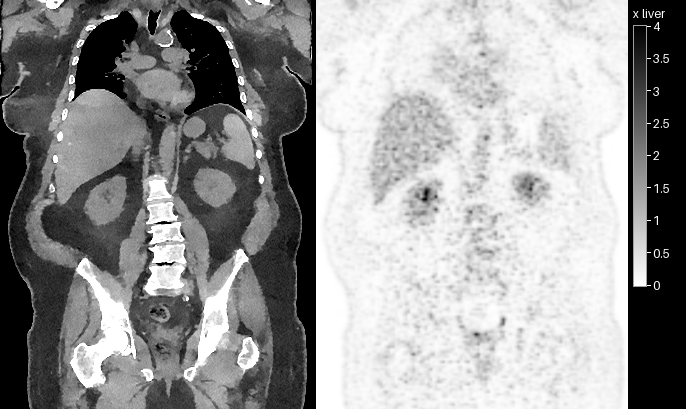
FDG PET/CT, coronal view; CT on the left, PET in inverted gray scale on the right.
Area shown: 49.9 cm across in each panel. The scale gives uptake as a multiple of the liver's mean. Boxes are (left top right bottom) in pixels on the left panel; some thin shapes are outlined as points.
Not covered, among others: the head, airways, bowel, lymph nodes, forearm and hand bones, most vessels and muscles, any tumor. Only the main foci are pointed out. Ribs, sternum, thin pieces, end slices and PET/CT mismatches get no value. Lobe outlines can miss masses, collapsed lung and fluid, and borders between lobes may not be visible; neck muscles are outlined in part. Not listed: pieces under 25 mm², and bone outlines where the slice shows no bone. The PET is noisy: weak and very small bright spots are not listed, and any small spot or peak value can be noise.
The plane lies in the middle of the trunk.
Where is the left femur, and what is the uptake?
At (238 336 258 370) and (208 330 226 345); mean uptake 0.2 times the liver's.
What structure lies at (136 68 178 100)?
Left atrium, mean uptake 0.8 times the liver's.
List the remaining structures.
Left iliac vein: (180 278 192 294)
Inferior vena cava: (132 119 145 149) and (136 101 143 105)
Left scapula: (246 0 249 3)
Right kidney: (85 174 125 224); mean uptake 1.2 times the liver's
Liver: (54 88 139 203); here 1.0 times the whole liver's mean
Left inferior pubic (ischiopubic) ramus and ischium: (183 365 195 379); mean uptake 0.2 times the liver's
Right scapula: (44 0 62 8)
Left gluteus medius: (236 264 264 334); mean uptake 0.2 times the liver's
Stomach: (182 116 205 135); mean uptake 0.5 times the liver's
Left ilium and acetabulum: outline 238,249 242,249 247,256 247,260 237,270 226,294 225,313 228,329 219,336 215,348 203,360 198,360 198,343 206,301 218,292 229,277 235,265; mean uptake 0.4 times the liver's
Left gluteus minimus: (227 288 238 333); mean uptake 0.2 times the liver's
Right ribs: (104 15 117 19) and (85 25 95 30) and (77 40 82 47) and (72 56 78 64) and (69 75 73 83) and (68 90 73 100) and (62 109 67 119) and (57 131 61 140) and (53 155 56 162) and (49 184 53 192)
Left kidney: (194 168 235 205); mean uptake 1.3 times the liver's
Right adrenal gland: (131 149 139 159)
Left gluteus maximus: (249 398 255 408)
Left humerus: (252 0 270 4)
Aorta: (159 124 174 174) and (154 31 172 44); mean uptake 1.0 times the liver's
Myocardium: (172 88 191 105)
Left adrenal gland: (183 155 187 162)
Right upper lobe: (77 11 135 70); mean uptake 0.2 times the liver's
Right gluteus minimus: (80 283 99 340); mean uptake 0.2 times the liver's
Vertebrae (parts of five levels): (147 179 170 199) and (146 201 176 222) and (149 223 183 243) and (151 244 185 262) and (147 265 183 287); mean uptake 0.8 times the liver's
Pancreas: (198 140 217 155); mean uptake 0.5 times the liver's
Right ilium and acetabulum: outline 82,258 88,261 94,278 102,286 104,292 125,309 132,336 132,344 134,345 134,355 131,352 123,353 128,343 117,330 104,330 101,327 102,311 93,286 77,272 77,265; mean uptake 0.4 times the liver's
Spleen: (222 113 254 168); mean uptake 0.8 times the liver's
Right femur: (70 328 127 387); mean uptake 0.3 times the liver's
Right iliopsoas: outline 140,210 144,214 143,230 147,253 142,268 131,286 128,303 124,307 117,303 98,282 94,275 94,269 103,271 113,278 120,277 122,248 129,238 136,215; mean uptake 0.3 times the liver's
Right inferior pubic (ischiopubic) ramus and ischium: (141 369 151 379)
Right gluteus medius: (62 278 87 352); mean uptake 0.3 times the liver's
Left ventricle: (174 95 178 100)
Right lower lobe: (74 80 125 97)
Left iliopsoas: outline 176,199 181,201 190,217 196,221 203,231 207,249 206,279 208,281 214,271 218,269 218,266 225,261 231,260 234,263 217,292 208,299 200,297 199,286 190,272 188,250 186,249 188,247 188,239 181,228 182,218 174,207; mean uptake 0.3 times the liver's
Pulmonary artery: (124 56 154 68) and (161 49 179 62); mean uptake 0.8 times the liver's
Portal and splenic vein: (206 136 210 140)
Left upper lobe: (171 10 235 87); mean uptake 0.2 times the liver's
Left lower lobe: (185 74 244 113); mean uptake 0.2 times the liver's
Left ribs: (190 14 203 18) and (216 25 223 32) and (226 40 231 48) and (232 59 237 67) and (238 76 243 85) and (240 93 245 102) and (246 109 251 119) and (252 128 256 137) and (257 150 260 158) and (259 176 262 183)
Right middle lobe: (75 65 123 84); mean uptake 0.3 times the liver's
On PET there is increased uptake at (205 178 211 188) and (211 181 217 190), in or next to the left kidney (brightest of these: peak uptake 3.3 times the liver's mean). On PET there is increased uptake at (99 194 102 197), (104 188 115 203) and (118 195 120 198), in or next to the right kidney (highest among them: peak over 4 x liver, where the scale ends).
There is increased uptake outside the named organs at (186 319 187 323) (peak uptake 2.3 times the liver's mean). Uptake is also increased at (158 333 162 335) (peak uptake 3.2 times the liver's mean).